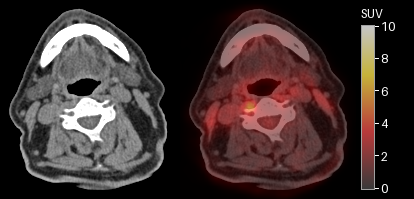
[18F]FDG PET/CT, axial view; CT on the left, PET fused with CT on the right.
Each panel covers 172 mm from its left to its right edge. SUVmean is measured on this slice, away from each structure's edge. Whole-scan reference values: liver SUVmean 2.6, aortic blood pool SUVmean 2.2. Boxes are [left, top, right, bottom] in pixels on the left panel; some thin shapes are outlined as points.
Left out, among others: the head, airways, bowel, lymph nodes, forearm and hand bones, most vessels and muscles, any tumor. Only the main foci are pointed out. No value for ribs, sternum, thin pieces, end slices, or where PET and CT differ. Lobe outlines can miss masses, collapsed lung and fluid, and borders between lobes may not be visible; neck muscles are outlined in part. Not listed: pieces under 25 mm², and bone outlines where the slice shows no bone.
Level of the middle cervical spine.
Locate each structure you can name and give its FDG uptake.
Cervical vertebra: [62, 98, 115, 140]; mean SUV 1.8
Focal uptake at the level of the middle of the neck, right of the midline, next to the spine, at [62, 100, 75, 114]: SUV up to 5.8 here. Uptake next to a vertebra can come from degenerative change or muscle, though infection, inflammation or a tumor can look alike.